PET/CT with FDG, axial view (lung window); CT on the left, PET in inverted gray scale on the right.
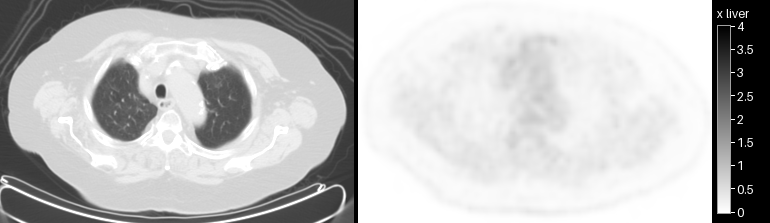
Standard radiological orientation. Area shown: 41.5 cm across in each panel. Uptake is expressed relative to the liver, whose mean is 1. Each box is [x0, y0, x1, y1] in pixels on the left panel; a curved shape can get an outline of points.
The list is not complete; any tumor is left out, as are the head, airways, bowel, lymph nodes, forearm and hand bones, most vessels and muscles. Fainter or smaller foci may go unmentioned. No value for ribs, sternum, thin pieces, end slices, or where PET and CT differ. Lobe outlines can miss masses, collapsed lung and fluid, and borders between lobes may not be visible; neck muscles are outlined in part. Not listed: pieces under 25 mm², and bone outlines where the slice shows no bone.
Chest.
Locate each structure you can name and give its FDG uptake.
Left lower lobe at [197, 137, 219, 148]. Left upper lobe [195, 64, 251, 146]: mean uptake 0.2 times the liver's. Right upper lobe [90, 58, 157, 141]: mean uptake 0.2 times the liver's. The aorta is at [167, 66, 203, 123], mean uptake 0.7 times the liver's. Left deep back muscles, [171, 150, 195, 170], mean uptake 0.3 times the liver's. Right deep back muscles [135, 147, 162, 168]: mean uptake 0.4 times the liver's. The left scapula is at outline 278,125 286,127 286,132 278,134 269,148 254,157 249,169 237,165 226,167 234,157 252,155 267,147. Right scapula: outline 60,117 72,119 71,130 81,144 96,154 112,156 115,163 113,165 110,163 92,164 90,154 78,145 69,131 70,126 65,122 60,122 58,120. Sternum at [152, 40, 200, 57]. The vertebrae (parts of two levels) are at [157, 111, 181, 132] and outline 158,132 166,145 169,145 178,135 191,153 188,155 176,146 144,147 144,143 and [165, 148, 172, 153], mean uptake 0.7 times the liver's. The right ribs are at [94, 47, 119, 83] and [133, 57, 140, 64] and [82, 90, 92, 120] and [134, 123, 156, 143] and [88, 124, 114, 146]. Left ribs at [211, 61, 223, 68] and [240, 61, 256, 97] and [231, 113, 260, 146] and outline 185,137 203,149 213,152 228,152 225,156 219,158 201,155 192,151.